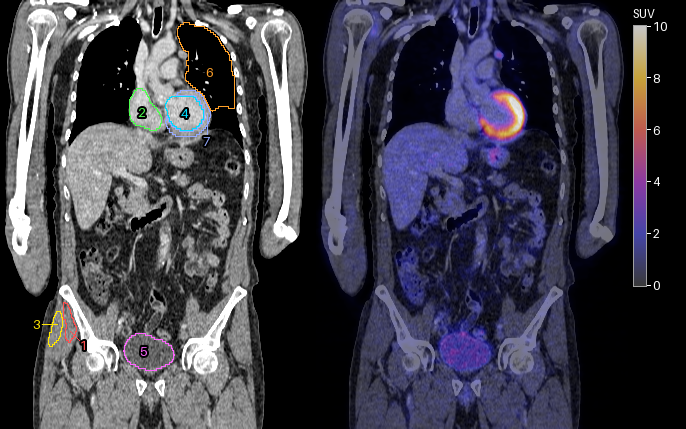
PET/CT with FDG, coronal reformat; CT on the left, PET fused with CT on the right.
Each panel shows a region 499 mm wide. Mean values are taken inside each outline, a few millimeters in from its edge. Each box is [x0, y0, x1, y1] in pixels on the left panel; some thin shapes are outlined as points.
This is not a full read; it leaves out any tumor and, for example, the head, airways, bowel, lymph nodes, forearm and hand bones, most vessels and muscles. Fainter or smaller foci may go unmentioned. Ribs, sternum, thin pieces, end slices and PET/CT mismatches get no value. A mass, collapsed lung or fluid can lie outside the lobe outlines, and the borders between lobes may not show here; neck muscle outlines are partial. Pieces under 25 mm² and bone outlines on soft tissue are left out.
The plane lies in the middle of the trunk.
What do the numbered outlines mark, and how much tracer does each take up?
1: right gluteus minimus, SUVmean 0.7
2: right atrium, SUVmean 1.3, below the liver
3: right gluteus medius, SUVmean 0.6
4: left ventricle, SUVmean 3.8, well above the liver
5: urinary bladder, peak SUV 3.5 in this picture
6: left upper lobe, SUVmean 0.3, well below the liver
7: myocardium, SUVmean 6.9, well above the liver
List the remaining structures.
Liver: [65, 124, 157, 229]; SUVmean 1.6
Left lower lobe: [210, 107, 241, 143]; SUVmean 0.2, well below the liver
Right lower lobe: [69, 90, 128, 141]; SUVmean 0.2, well below the liver
Right middle lobe: [77, 73, 133, 106]; SUVmean 0.3, well below the liver
Right upper lobe: [79, 19, 140, 78]; SUVmean 0.3, well below the liver
Pancreas: [124, 185, 147, 214] and [175, 174, 189, 186]; SUVmean 1.1, below the liver
Stomach: [164, 146, 193, 168]; SUVmean 2.3, above the liver
Right thyroid lobe: [147, 4, 151, 14]
Aorta: [145, 39, 175, 104] and [158, 232, 168, 265]; SUVmean 1.3, below the liver
Left iliac artery: [181, 322, 185, 327]
Right iliac artery: [118, 317, 123, 323]
Left iliac vein: [180, 328, 187, 338]
Right iliac vein: [115, 324, 121, 332]
Inferior vena cava: [136, 129, 151, 143]; SUVmean 1.0, below the liver
Portal and splenic vein: outline 120,167 123,167 134,176 139,176 146,184 139,186 129,181 126,177 110,171 112,169 119,169 and [171, 174, 176, 179] and [96, 172, 100, 173]; SUVmean 1.1, below the liver
Pulmonary artery: [158, 58, 177, 78]; SUVmean 1.2, below the liver
Left gluteus medius: [235, 305, 246, 344]; SUVmean 0.6
Left gluteus minimus: [225, 307, 240, 351]; SUVmean 0.6
Left iliopsoas: [185, 294, 229, 336] and [208, 363, 228, 394]; SUVmean 0.7
Right iliopsoas: [77, 300, 116, 340] and [73, 367, 92, 389]; SUVmean 0.7
Left ilium and acetabulum: outline 238,285 246,290 246,293 232,305 219,332 218,346 213,349 202,349 194,359 193,357 191,358 189,368 183,370 181,362 185,343 191,337 203,337 206,334 216,321 216,318 228,306 230,296; SUVmean 0.7
Left pubic bone: [155, 378, 164, 396]
Right ilium and acetabulum: outline 62,285 67,285 70,288 76,304 81,309 96,338 111,341 116,348 118,364 115,370 108,370 106,362 104,361 103,364 95,353 88,351 83,346 80,328 77,325 74,311 70,303 66,301 59,291; SUVmean 0.7
Right pubic bone: [136, 380, 145, 394]; SUVmean 0.8
Left clavicle: [228, 4, 240, 14]; SUVmean 0.3
Right clavicle: [46, 0, 87, 5]
Left femur: [193, 350, 217, 374]; SUVmean 0.4
Right femur: [86, 352, 103, 372]; SUVmean 0.5
Left humerus: [261, 17, 291, 237]; SUVmean 0.3
Right humerus: outline 37,7 50,9 56,17 56,25 45,45 36,113 26,167 23,213 28,217 29,224 18,228 13,226 10,220 9,204 16,190 19,133 32,55 33,36 27,19 31,11; SUVmean 0.4
Left scapula: [246, 17, 255, 27] and [273, 9, 282, 16]; SUVmean 0.6
Right scapula: [30, 0, 50, 8] and [64, 6, 75, 18]; SUVmean 0.7
Right ribs: [106, 22, 118, 27] and [88, 34, 93, 40] and [77, 52, 81, 61] and [73, 71, 76, 80] and [71, 92, 75, 100] and [71, 111, 75, 121] and [65, 129, 69, 140] and [62, 154, 64, 166] and [63, 185, 68, 198] and [65, 214, 67, 220]
Left ribs: [195, 21, 207, 27] and [220, 36, 226, 42] and [230, 52, 234, 59] and [233, 67, 238, 76] and [237, 86, 241, 95] and [237, 103, 240, 113] and [239, 124, 245, 136] and [244, 150, 248, 162] and [244, 184, 248, 198] and [243, 217, 246, 224]
There is a focus of increased uptake in the chest, left of the midline, next to the left upper lobe (peak SUV 3.4 in this picture), at [180, 52, 185, 57].